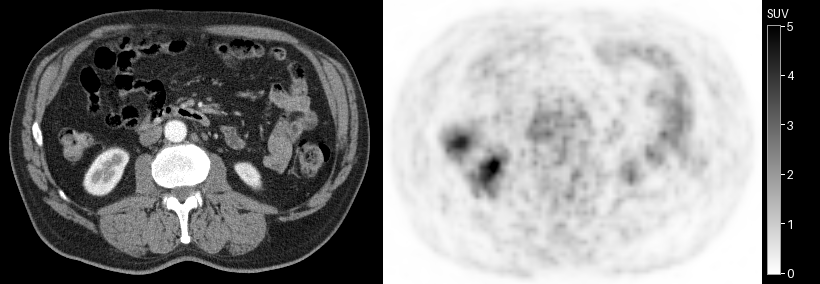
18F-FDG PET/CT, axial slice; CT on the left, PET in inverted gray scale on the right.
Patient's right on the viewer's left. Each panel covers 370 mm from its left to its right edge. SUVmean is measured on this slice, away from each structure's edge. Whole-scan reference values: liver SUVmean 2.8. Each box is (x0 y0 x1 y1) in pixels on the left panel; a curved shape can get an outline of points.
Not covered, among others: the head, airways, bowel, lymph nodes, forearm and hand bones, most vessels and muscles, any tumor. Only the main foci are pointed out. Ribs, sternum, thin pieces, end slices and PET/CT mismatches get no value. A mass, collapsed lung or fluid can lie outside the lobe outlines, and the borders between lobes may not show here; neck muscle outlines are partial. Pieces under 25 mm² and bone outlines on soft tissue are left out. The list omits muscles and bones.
Abdominal level.
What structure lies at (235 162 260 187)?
Left kidney.
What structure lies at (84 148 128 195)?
Right kidney, SUVmean 3.2, similar to the liver.
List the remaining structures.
Aorta: (164 121 186 141); SUVmean 1.7, below the liver
Inferior vena cava: (139 127 161 144); SUVmean 2.1, below the liver
On PET there is increased uptake at (104 160 115 176), in or next to the right kidney (peak above SUV 5, the top of the scale).
There is also increased uptake at (75 140 81 146) (peak SUV 4.4 in this picture), outside the named organs.